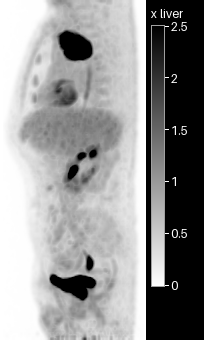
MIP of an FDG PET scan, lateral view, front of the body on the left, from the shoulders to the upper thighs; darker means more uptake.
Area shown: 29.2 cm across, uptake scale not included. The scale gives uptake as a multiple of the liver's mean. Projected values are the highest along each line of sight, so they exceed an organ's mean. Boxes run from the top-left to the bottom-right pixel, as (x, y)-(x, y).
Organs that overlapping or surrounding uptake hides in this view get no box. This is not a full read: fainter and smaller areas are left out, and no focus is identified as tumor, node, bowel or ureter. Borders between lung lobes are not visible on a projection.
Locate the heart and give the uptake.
At (31, 67)-(90, 113); up to 2.2 x liver.
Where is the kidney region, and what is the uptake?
At (60, 142)-(106, 195); peak above the display maximum of 2.5 x liver.
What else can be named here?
Liver: (17, 103)-(122, 168); around 1.1 on the scale as projected
Bladder: (48, 274)-(96, 300); peak above the display maximum of 2.5 x liver
Increased uptake at the level of the chest covers (56, 29)-(91, 62) (peak above the display maximum of 2.5 x liver).
Further areas of uptake project over the abdomen or pelvis at (85, 254)-(93, 270); peak above the display maximum of 2.5 x liver.